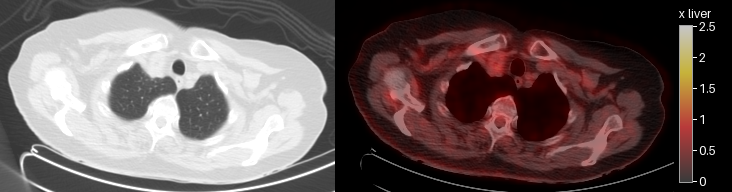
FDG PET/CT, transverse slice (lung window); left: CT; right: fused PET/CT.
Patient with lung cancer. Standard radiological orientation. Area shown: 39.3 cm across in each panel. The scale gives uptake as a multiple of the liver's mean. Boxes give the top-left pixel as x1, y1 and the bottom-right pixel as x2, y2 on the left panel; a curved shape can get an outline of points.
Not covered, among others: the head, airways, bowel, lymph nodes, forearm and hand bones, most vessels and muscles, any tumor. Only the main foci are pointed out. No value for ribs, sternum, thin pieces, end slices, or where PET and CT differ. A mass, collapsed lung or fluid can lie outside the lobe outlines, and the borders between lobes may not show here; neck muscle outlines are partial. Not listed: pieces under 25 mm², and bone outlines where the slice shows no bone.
The slice passes through the thoracic inlet.
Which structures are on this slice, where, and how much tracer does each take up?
| Structure | Location | Uptake |
|---|---|---|
| upper lobe of the left lung | x1=176 y1=74 x2=228 y2=140 | about 0.2 x liver |
| upper lobe of the right lung | x1=108 y1=63 x2=175 y2=121 | about 0.2 x liver |
| left paraspinal muscles | x1=158 y1=136 x2=178 y2=153 | about 0.4 x liver |
| right paraspinal muscles | x1=128 y1=128 x2=151 y2=147 | about 0.4 x liver |
| left clavicle | x1=192 y1=41 x2=218 y2=60 | about 0.4 x liver |
| right clavicle | x1=127 y1=36 x2=162 y2=55 | - |
| right humerus | x1=45 y1=69 x2=70 y2=93 | - |
| left scapula | outline 271,115 279,115 283,126 267,136 267,148 254,163 244,164 252,155 252,150 246,146 234,146 231,150 216,152 218,148 251,140 | about 0.4 x liver |
| right scapula | x1=52 y1=89 x2=84 y2=134 | about 0.4 x liver |
| vertebrae (parts of two levels) | x1=154 y1=96 x2=176 y2=114 and outline 154,112 166,114 172,118 170,127 174,137 169,134 159,137 151,150 153,137 144,123 152,118 | - |
| right ribs | x1=118 y1=62 x2=130 y2=71 and x1=102 y1=82 x2=109 y2=92 and x1=100 y1=104 x2=110 y2=115 and x1=148 y1=108 x2=151 y2=116 | - |
| left ribs | x1=214 y1=69 x2=226 y2=94 and x1=228 y1=111 x2=235 y2=123 and x1=174 y1=116 x2=178 y2=125 and x1=203 y1=135 x2=222 y2=145 | - |